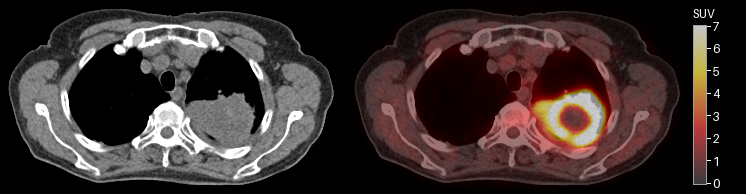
[18F]FDG PET/CT, transverse slice; CT on the left, PET fused with CT on the right.
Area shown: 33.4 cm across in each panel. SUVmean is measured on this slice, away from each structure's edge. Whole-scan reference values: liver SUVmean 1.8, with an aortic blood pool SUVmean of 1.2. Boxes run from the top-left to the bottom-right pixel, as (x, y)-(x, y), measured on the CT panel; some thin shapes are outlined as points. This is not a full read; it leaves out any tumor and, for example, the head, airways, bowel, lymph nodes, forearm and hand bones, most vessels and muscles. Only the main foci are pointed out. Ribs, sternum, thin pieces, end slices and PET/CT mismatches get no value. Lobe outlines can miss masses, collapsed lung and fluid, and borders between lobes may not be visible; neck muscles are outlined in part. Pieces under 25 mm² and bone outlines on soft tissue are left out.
Chest.
Outlined structures:
- Left upper lobe: (187, 49)-(263, 113); SUVmean about 0.6, well below the liver
- Right upper lobe: (70, 47)-(169, 143); SUVmean about 0.3, well below the liver
- Left deep back muscles: (171, 147)-(197, 166); SUVmean about 0.7
- Right deep back muscles: (133, 146)-(161, 163); SUVmean about 0.7
- Left scapula: outline (293, 111) (300, 111) (301, 117) (290, 124) (287, 134) (275, 149) (259, 158) (258, 170) (236, 177) (241, 168) (280, 141) (285, 134) (289, 115)
- Right scapula: outline (37, 103) (46, 107) (54, 134) (86, 163) (97, 168) (97, 173) (92, 169) (76, 165) (77, 156) (55, 138) (45, 117) (36, 111)
- Sternum: (145, 24)-(197, 44)
- Vertebrae (parts of two levels): (154, 103)-(181, 119) and outline (156, 116) (178, 118) (181, 134) (198, 151) (191, 154) (180, 143) (162, 145) (151, 142) (143, 148) (136, 148) (136, 143) (153, 131) and (164, 149)-(169, 165); SUVmean about 1.1
- Right ribs: (114, 33)-(132, 54) and (79, 50)-(93, 68) and (62, 92)-(69, 119) and (146, 117)-(152, 131) and (76, 135)-(104, 151) and (133, 137)-(140, 144)
- Left ribs: (208, 32)-(223, 49) and (250, 61)-(263, 80) and (261, 112)-(270, 132) and (183, 119)-(207, 150) and (216, 147)-(249, 157)
An area of increased uptake lies in the chest, left of the midline, next to the left upper lobe and a left rib, covering (184, 87)-(261, 148); peak over SUV 7, where the scale ends.